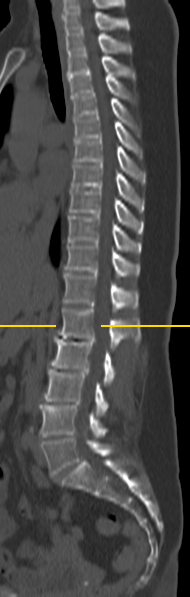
The yellow line on this side view shows where the following axial slice lies.
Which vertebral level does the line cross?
The line runs through the body of L1.
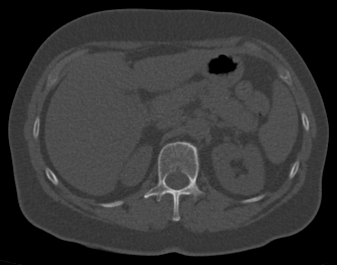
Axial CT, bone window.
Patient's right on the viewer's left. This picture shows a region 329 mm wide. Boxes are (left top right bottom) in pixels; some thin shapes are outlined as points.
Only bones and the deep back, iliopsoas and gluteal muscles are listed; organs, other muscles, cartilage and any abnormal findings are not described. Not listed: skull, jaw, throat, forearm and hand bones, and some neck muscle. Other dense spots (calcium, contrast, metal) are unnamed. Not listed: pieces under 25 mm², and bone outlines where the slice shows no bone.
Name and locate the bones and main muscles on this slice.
L1 vertebra: (145 141 200 221). Left 9th rib: (285 75 290 82). The left 10th rib is at (302 112 308 130). The left 11th rib is at (291 160 299 177). Left 12th rib: (245 195 264 202). Right 10th rib: (34 117 39 136). The right 11th rib is at (46 166 56 184). Right 12th rib at (100 201 122 207). The left deep back muscles are at (181 198 245 230). Right deep back muscles at (106 198 170 227).